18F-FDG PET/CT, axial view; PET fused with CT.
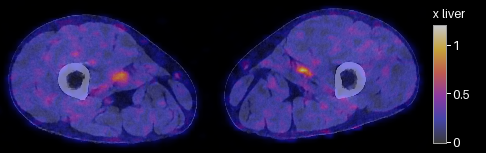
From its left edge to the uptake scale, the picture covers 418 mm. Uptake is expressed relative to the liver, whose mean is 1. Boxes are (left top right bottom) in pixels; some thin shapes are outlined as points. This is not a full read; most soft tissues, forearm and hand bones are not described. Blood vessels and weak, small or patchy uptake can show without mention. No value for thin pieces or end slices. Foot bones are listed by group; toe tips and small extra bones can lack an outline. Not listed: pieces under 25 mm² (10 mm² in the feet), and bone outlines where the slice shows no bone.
Thighs.
| Structure | Location | Uptake |
|---|---|---|
| left femur | (334 60 365 98) | mean uptake 0.1 times the liver's |
| right femur | (58 62 89 99) | mean uptake 0.1 times the liver's |